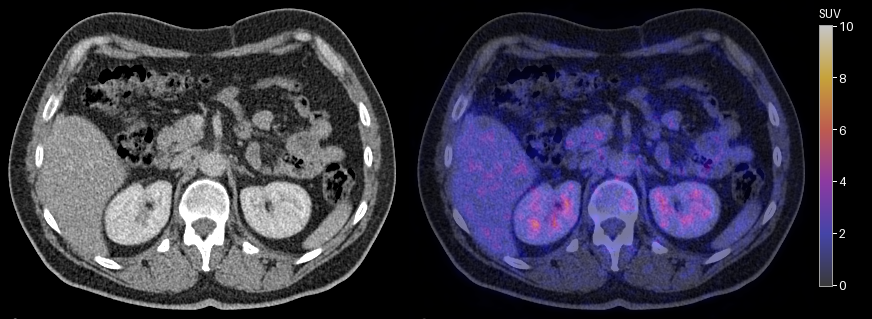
18F-FDG PET/CT, axial slice; left: CT; right: fused PET/CT.
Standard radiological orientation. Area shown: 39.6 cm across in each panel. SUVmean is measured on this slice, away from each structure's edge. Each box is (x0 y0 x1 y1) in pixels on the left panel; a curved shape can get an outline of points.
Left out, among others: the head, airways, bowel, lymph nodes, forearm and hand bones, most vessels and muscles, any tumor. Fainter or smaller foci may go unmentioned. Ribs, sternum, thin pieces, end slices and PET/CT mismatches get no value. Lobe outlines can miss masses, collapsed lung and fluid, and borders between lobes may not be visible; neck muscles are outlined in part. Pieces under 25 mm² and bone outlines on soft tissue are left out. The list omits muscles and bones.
Abdomen.
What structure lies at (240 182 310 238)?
Left kidney, SUVmean about 2.7.
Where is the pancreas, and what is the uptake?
At (165 116 203 150); SUVmean about 2.3.
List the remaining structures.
Left adrenal gland: (237 166 252 176)
Right kidney: (105 180 172 244); SUVmean about 2.9
Inferior vena cava: (170 152 189 168)
Spleen: (304 203 350 248); SUVmean about 1.5
Aorta: (199 151 226 176); SUVmean about 1.9
Liver: (42 114 126 255); SUVmean about 2.1
On PET there is increased uptake at (250 198 255 209), (274 217 281 222) and (285 191 289 196), in or next to the left kidney (highest among them: peak SUV 4.7 in this picture). On PET there is increased uptake at (121 219 130 229), (143 214 148 227) and (153 196 161 213), in or next to the right kidney (highest among them: peak SUV 5.4 in this picture).